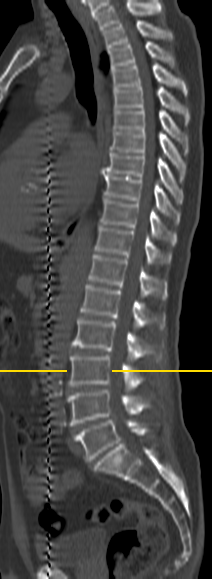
The yellow line on this side view shows where the following axial slice lies.
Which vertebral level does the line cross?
The line crosses the L3 vertebral body.
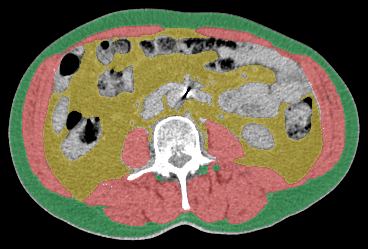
Axial CT, soft-tissue window, with three tissues tinted.
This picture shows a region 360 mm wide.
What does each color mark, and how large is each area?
Red: skeletal muscle, 166 cm²
Yellow: visceral fat, 159 cm²
Green: subcutaneous fat, 114 cm²